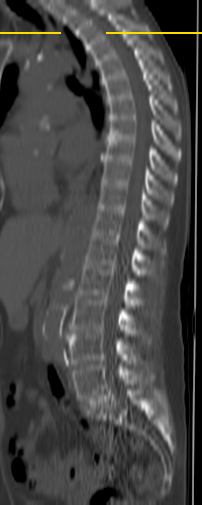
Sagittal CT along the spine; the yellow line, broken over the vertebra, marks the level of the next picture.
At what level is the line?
Level: T3.
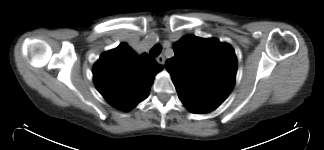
CT, axial slice, soft-tissue window.
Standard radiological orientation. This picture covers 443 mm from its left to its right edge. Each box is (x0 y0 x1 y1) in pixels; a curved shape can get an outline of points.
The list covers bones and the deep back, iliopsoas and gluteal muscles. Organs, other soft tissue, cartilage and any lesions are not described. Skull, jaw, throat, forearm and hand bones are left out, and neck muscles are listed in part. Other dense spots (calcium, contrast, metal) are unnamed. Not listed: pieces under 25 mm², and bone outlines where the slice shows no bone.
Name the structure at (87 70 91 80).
Right 3rd rib.
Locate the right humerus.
At (23 39 51 66).
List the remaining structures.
Left humerus: (265 29 298 61)
Right 2nd rib: (89 55 97 63)
Left 4th rib: (236 70 241 83) and (174 94 180 104)
Right deep back muscles: (139 110 159 123)
T3 vertebra: (154 75 174 92) and (158 107 166 126)
Left 2nd rib: (220 34 230 42)
Right 1st rib: (105 42 118 50)
Left scapula: outline 263,52 275,61 274,66 266,76 258,79 253,92 247,100 231,117 223,121 222,119 224,116 239,105 252,91 256,79 258,63 and (253 32 260 37)
Right 4th rib: (92 89 103 102) and (138 93 151 107)
Left clavicle: (169 16 202 30)
Part of T4: (142 96 161 111) and (165 98 182 111)
Part of T2: (157 71 167 76)
Left deep back muscles: (167 111 184 124)
Right clavicle: (94 19 145 32)
Right scapula: outline 64,42 70,43 75,53 76,58 71,73 75,87 97,107 104,115 103,118 97,110 86,104 57,78 58,68 48,67 51,56 61,50
Left 3rd rib: (236 49 240 60)
Left 5th rib: outline 231,96 232,99 228,105 212,117 196,119 189,118 187,115 188,113 193,115 210,114
Left 1st rib: (195 31 210 37)